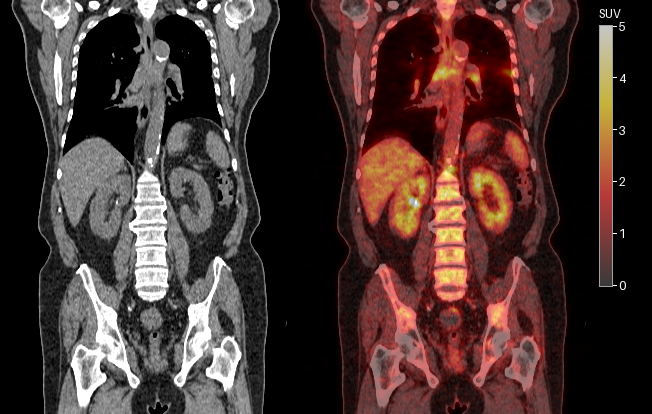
PET/CT with FDG, coronal view; CT on the left, PET fused with CT on the right.
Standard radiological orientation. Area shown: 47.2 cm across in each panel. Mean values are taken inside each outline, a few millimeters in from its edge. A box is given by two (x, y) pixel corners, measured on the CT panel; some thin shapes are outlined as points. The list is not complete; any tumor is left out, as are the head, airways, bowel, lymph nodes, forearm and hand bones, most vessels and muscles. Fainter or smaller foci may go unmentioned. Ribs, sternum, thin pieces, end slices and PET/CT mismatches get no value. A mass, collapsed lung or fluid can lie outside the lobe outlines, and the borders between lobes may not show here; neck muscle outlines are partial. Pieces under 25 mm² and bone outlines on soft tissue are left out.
The plane lies in the back part of the trunk.
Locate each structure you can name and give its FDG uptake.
| Structure | Location | Uptake |
|---|---|---|
| right adrenal gland | (123, 165)-(126, 169) | - |
| left kidney | (169, 167)-(213, 231) | SUVmean about 2.7, similar to the liver |
| right kidney | (89, 174)-(129, 237) | SUVmean about 2.6, similar to the liver |
| liver | (59, 139)-(123, 226) | SUVmean about 2.4 |
| left lower lobe | (162, 79)-(220, 143) | SUVmean about 0.6, well below the liver |
| right lower lobe | (64, 81)-(136, 162) and (118, 75)-(123, 80) | SUVmean about 0.4, well below the liver |
| right middle lobe | outline (99, 88) (102, 89) (98, 93) (94, 93) (93, 95) (87, 96) (83, 100) (74, 102) (75, 96) (77, 96) (78, 94) (86, 94) (87, 92) (98, 90) | - |
| left upper lobe | (156, 15)-(213, 91) | SUVmean about 0.7, well below the liver |
| right upper lobe | (75, 15)-(138, 95) | SUVmean about 0.4, well below the liver |
| pancreas | (193, 165)-(200, 168) | - |
| spleen | (205, 131)-(229, 168) and (167, 124)-(192, 153) | SUVmean about 2.0, below the liver |
| aorta | (144, 41)-(169, 162) | SUVmean about 1.6, below the liver |
| pulmonary artery | (170, 67)-(180, 85) | - |
| left gluteus medius | (216, 266)-(239, 332) | SUVmean about 0.8 |
| right gluteus medius | (60, 275)-(84, 351) | SUVmean about 0.9 |
| left gluteus minimus | (208, 300)-(220, 336) | SUVmean about 1.0 |
| right gluteus minimus | (79, 298)-(97, 344) | SUVmean about 1.0 |
| left psoas | (165, 202)-(187, 274) | SUVmean about 0.8 |
| left iliopsoas | (187, 270)-(212, 301) | SUVmean about 0.8 |
| right psoas | (115, 208)-(133, 282) | SUVmean about 0.9 |
| right iliopsoas | (93, 272)-(118, 306) | SUVmean about 0.8 |
| left ilium, acetabulum and ischium | outline (215, 257) (220, 257) (223, 263) (207, 307) (206, 325) (209, 330) (209, 338) (206, 339) (202, 347) (201, 355) (187, 371) (183, 385) (179, 387) (174, 383) (174, 377) (179, 372) (184, 357) (184, 341) (190, 325) (188, 305) (200, 302) (207, 295) (214, 278) (213, 260) | SUVmean about 1.6 |
| right ilium, acetabulum and ischium | outline (80, 264) (86, 264) (98, 297) (102, 302) (110, 305) (117, 315) (115, 317) (115, 325) (125, 350) (126, 364) (131, 374) (138, 378) (138, 383) (135, 387) (132, 387) (127, 381) (124, 371) (116, 366) (114, 362) (109, 361) (107, 355) (109, 348) (99, 344) (96, 338) (98, 331) (97, 313) (84, 281) (80, 274) (77, 273) | SUVmean about 1.4 |
| sacrum | (137, 290)-(165, 301) | SUVmean about 2.4 |
| left clavicle | (197, 0)-(206, 8) | - |
| right clavicle | (89, 0)-(98, 8) | - |
| left femur | (196, 335)-(240, 389) | SUVmean about 0.6 |
| right femur | (71, 339)-(112, 407) | SUVmean about 0.7 |
| left humerus | (224, 0)-(253, 23) | SUVmean about 0.4 |
| right humerus | (41, 0)-(70, 20) | SUVmean about 0.4 |
| left scapula | (226, 19)-(237, 29) and (230, 73)-(234, 95) and (214, 4)-(219, 12) | - |
| right scapula | (54, 54)-(61, 104) and (54, 15)-(68, 29) and (75, 2)-(81, 10) | SUVmean about 1.1 |
| vertebrae (parts of 8 levels) | (136, 0)-(157, 8) and (140, 9)-(153, 20) and (137, 169)-(157, 181) and (135, 184)-(164, 201) and (132, 206)-(165, 224) and (130, 227)-(165, 244) and (136, 247)-(165, 265) and (135, 268)-(167, 286) | SUVmean about 3.1 |
| right ribs | (109, 7)-(119, 16) and (87, 21)-(97, 27) and (79, 34)-(84, 40) and (73, 45)-(78, 53) and (73, 58)-(77, 66) and (71, 71)-(76, 80) and (71, 88)-(75, 98) and (68, 109)-(72, 121) and (62, 133)-(65, 145) and (57, 169)-(60, 177) | - |
| left ribs | (176, 9)-(186, 14) and (194, 21)-(203, 27) and (205, 30)-(211, 36) and (209, 39)-(215, 48) and (211, 54)-(217, 63) and (213, 67)-(218, 78) and (214, 84)-(218, 95) and (217, 105)-(221, 115) and (224, 129)-(228, 141) and (232, 157)-(235, 169) | - |
Increased uptake in or close to the left kidney lies at (177, 174)-(180, 179) and (177, 184)-(181, 186); highest among them: peak SUV 4.6 in this picture. On PET there is increased uptake at (109, 197)-(120, 207) and (121, 184)-(124, 186), in or next to the right kidney (brightest of these: peak over SUV 5, where the scale ends).
There is a focus of increased uptake in the chest, near the midline (peak SUV 4.4 in this picture), at (134, 67)-(148, 80).